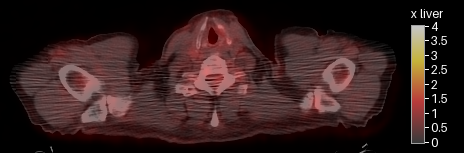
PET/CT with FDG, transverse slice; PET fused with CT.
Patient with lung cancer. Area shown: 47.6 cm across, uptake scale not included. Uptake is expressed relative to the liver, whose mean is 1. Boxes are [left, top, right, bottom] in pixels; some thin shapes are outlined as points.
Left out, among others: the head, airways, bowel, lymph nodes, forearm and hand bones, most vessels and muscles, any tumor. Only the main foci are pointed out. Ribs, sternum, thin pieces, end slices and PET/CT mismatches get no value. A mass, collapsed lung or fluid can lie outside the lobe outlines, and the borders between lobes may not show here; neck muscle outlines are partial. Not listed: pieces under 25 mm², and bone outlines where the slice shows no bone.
The slice passes through the thoracic inlet.
Anatomy and uptake:
Left deep back muscles: [220, 90, 241, 117]; mean uptake 0.4 times the liver's
Right deep back muscles: [187, 94, 208, 118]; mean uptake 0.4 times the liver's
Left clavicle: [303, 93, 312, 107]
Right clavicle: [107, 96, 129, 114]
Left humerus: [323, 57, 355, 91]; mean uptake 0.6 times the liver's
Right humerus: [58, 64, 99, 100]; mean uptake 0.5 times the liver's
Left scapula: [313, 87, 338, 110]; mean uptake 0.6 times the liver's
Right scapula: [83, 94, 107, 121]; mean uptake 0.3 times the liver's
Vertebrae (parts of three levels): [203, 56, 224, 66] and outline 203,64 213,69 220,69 225,65 229,74 244,74 237,76 219,94 210,94 198,88 192,79 183,76 184,73 198,74 and [183, 85, 195, 95] and [240, 85, 246, 92] and [211, 113, 217, 125]
Right rib: [180, 84, 184, 92]